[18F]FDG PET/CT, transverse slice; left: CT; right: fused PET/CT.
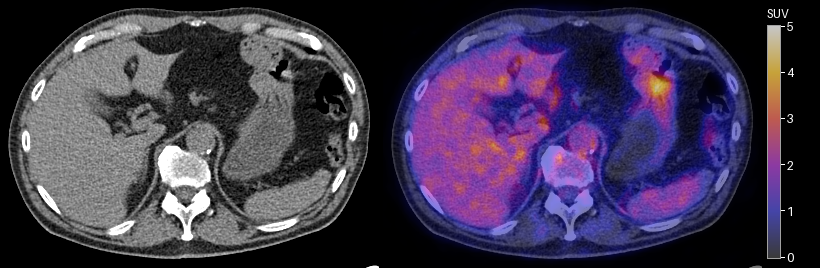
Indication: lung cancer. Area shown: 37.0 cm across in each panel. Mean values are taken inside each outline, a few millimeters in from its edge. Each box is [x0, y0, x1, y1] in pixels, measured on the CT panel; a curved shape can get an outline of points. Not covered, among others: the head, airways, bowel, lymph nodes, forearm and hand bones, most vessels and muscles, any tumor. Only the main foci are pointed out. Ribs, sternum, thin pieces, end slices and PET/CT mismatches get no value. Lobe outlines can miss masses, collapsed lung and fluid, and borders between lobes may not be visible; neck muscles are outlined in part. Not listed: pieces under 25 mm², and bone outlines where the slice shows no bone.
Abdomen.
Outlined structures:
Right adrenal gland: [142, 148, 148, 179]
Gallbladder: [83, 89, 110, 116]
Liver: [29, 41, 176, 225] and [148, 123, 165, 133] and [165, 92, 170, 99]; SUVmean about 2.1
Pancreas: [189, 92, 205, 102]
Spleen: [245, 169, 330, 219]; SUVmean about 1.7, below the liver
Stomach: [223, 83, 295, 179]; SUVmean about 1.1; in or next to it: peak SUV 4.5 in this picture
Aorta: [185, 123, 215, 153]; SUVmean about 1.9, similar to the liver
Inferior vena cava: [143, 131, 161, 145]
Portal and splenic vein: [133, 115, 153, 130]
Left deep back muscles: [196, 212, 247, 242]; SUVmean about 0.8
Right deep back muscles: [128, 214, 179, 242]; SUVmean about 0.8
Vertebrae (parts of two levels): [159, 146, 179, 176] and [177, 180, 193, 184] and [194, 189, 208, 202] and [163, 192, 176, 205] and outline 196,202 208,204 190,222 192,237 183,239 185,229 180,218 168,213 163,206 178,203 187,208; SUVmean about 0.9
Right ribs: [32, 80, 44, 99] and [22, 131, 28, 150] and [37, 185, 59, 213] and [108, 221, 133, 234]
Left ribs: [343, 72, 355, 91] and [350, 121, 356, 139] and [333, 169, 345, 190] and [259, 218, 298, 230]